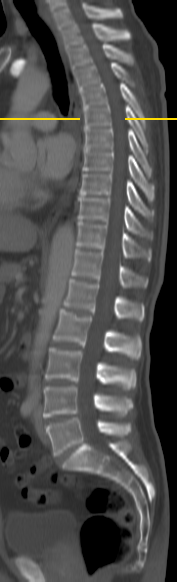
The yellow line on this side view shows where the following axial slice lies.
Level: T6.
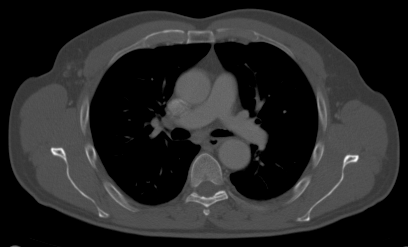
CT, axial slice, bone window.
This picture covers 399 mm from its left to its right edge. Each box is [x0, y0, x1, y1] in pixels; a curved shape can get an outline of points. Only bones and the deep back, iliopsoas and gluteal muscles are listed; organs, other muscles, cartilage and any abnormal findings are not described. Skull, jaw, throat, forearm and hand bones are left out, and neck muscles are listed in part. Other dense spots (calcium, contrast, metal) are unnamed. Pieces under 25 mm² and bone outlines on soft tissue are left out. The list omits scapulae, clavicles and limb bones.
Labeled structures:
- Part of T5: [204, 209, 209, 214]
- T6: [190, 153, 221, 186] and [186, 192, 228, 206]
- Left rib 3: [254, 32, 292, 55]
- Left rib 4: [318, 93, 326, 128]
- Left rib 5: [313, 142, 323, 166]
- Left rib 6: [287, 178, 309, 203]
- Right rib 3: [109, 38, 148, 63]
- Right rib 4: [81, 100, 88, 132]
- Right rib 5: [85, 146, 95, 166]
- Right rib 6: [104, 182, 137, 211]
- Sternum: [186, 31, 213, 43]
- Left paraspinal muscles: [212, 204, 243, 222]
- Right paraspinal muscles: [173, 204, 201, 222]